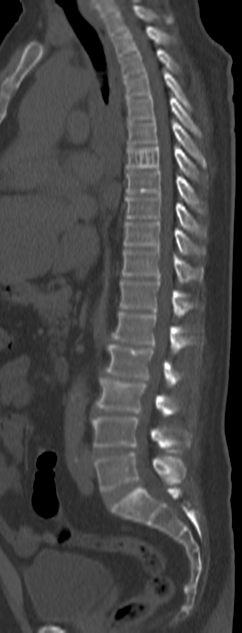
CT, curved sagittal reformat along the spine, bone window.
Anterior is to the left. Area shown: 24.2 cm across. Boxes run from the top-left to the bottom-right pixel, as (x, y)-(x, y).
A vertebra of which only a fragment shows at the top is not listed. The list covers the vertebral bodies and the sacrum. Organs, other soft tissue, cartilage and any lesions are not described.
The vertebral bodies shown are:
C7: (98, 0)-(114, 13) (only partly shown)
T1: (106, 15)-(124, 34)
T2: (113, 35)-(134, 54)
T3: (121, 55)-(142, 75)
T4: (126, 77)-(148, 95)
T5: (127, 99)-(153, 119)
T6: (129, 123)-(155, 143)
T7: (129, 147)-(158, 167)
T8: (129, 174)-(159, 194)
T9: (127, 198)-(159, 218)
T10: (124, 225)-(159, 245)
T11: (123, 252)-(158, 275)
T12: (121, 282)-(158, 308)
L1: (114, 312)-(155, 344)
L2: (110, 345)-(150, 377)
L3: (99, 378)-(142, 410)
L4: (94, 417)-(137, 446)
L5: (95, 453)-(137, 488)
Sacrum and coccyx: (110, 486)-(201, 620)